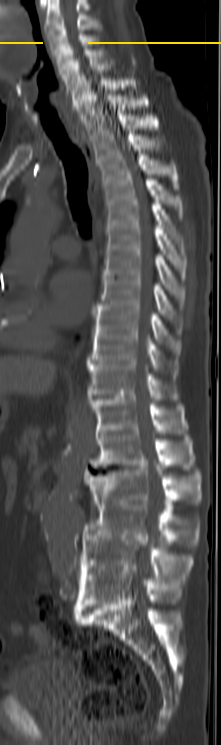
Sagittal CT along the spine; the yellow line, broken over the vertebra, marks the level of the next picture.
Level: C3.
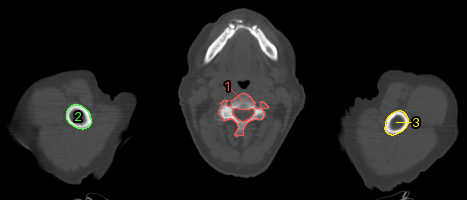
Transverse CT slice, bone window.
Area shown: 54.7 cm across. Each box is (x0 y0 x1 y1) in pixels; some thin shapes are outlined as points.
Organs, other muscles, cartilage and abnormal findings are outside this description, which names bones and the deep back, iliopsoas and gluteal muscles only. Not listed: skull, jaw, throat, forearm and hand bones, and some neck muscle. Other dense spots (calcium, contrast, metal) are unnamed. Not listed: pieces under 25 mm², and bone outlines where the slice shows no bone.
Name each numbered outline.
1: C3
2: right humerus
3: left humerus